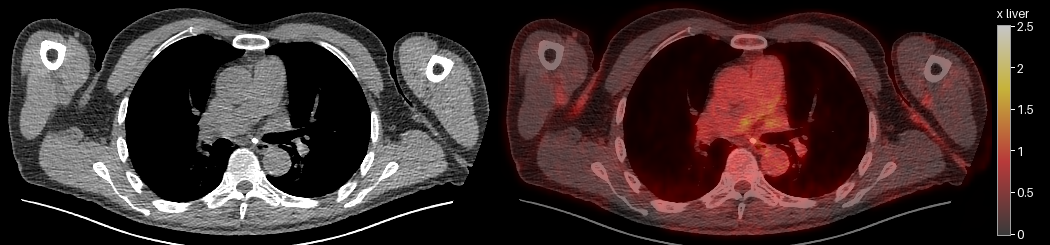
PET/CT with FDG, transverse slice; CT on the left, PET fused with CT on the right.
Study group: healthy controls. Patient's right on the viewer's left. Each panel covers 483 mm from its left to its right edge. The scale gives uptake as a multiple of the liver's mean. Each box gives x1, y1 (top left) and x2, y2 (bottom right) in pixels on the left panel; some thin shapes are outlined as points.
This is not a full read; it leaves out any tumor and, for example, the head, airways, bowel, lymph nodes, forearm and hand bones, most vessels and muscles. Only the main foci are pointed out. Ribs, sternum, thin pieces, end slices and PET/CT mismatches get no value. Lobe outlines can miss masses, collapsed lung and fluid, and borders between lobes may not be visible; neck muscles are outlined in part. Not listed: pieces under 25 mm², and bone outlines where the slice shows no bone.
The slice passes through the chest.
Structures:
- Left lower lobe: x1=267 y1=147 x2=357 y2=197; mean uptake 0.3 times the liver's
- Right lower lobe: x1=138 y1=144 x2=231 y2=202; mean uptake 0.3 times the liver's
- Left upper lobe: x1=266 y1=44 x2=369 y2=166; mean uptake 0.2 times the liver's
- Right upper lobe: x1=126 y1=35 x2=242 y2=171; mean uptake 0.1 times the liver's
- Aorta: x1=215 y1=69 x2=250 y2=103 and x1=263 y1=147 x2=291 y2=177; mean uptake 0.8 times the liver's
- Pulmonary artery: outline 263,59 278,61 284,70 284,83 276,106 236,134 219,135 209,140 202,138 200,130 203,127 221,124 250,97 254,67 and x1=300 y1=145 x2=307 y2=152; mean uptake 0.9 times the liver's
- Left deep back muscles: x1=248 y1=201 x2=284 y2=220; mean uptake 0.4 times the liver's
- Right deep back muscles: x1=202 y1=201 x2=238 y2=220; mean uptake 0.4 times the liver's
- Left humerus: x1=426 y1=55 x2=452 y2=82; mean uptake 0.2 times the liver's
- Right humerus: x1=40 y1=40 x2=65 y2=69; mean uptake 0.2 times the liver's
- Left scapula: outline 390,162 397,164 393,173 376,183 360,201 351,206 345,206 360,192 373,186
- Right scapula: outline 97,162 101,162 105,166 116,190 121,195 126,197 135,207 140,209 147,209 147,214 130,205 115,191 107,180 101,177 95,171 93,166
- Sternum: x1=233 y1=34 x2=268 y2=49
- Vertebrae (parts of two levels): outline 242,148 258,161 258,186 272,195 278,204 268,203 258,195 246,197 253,184 243,178 235,185 241,198 231,197 218,206 208,206 214,196 230,187 226,172 228,164 231,155 and x1=240 y1=202 x2=245 y2=218; mean uptake 0.8 times the liver's
- Right ribs: x1=153 y1=31 x2=187 y2=57 and x1=119 y1=98 x2=127 y2=123 and x1=117 y1=138 x2=127 y2=161 and x1=126 y1=173 x2=141 y2=192 and x1=202 y1=175 x2=227 y2=203 and x1=154 y1=201 x2=192 y2=211
- Left ribs: x1=320 y1=42 x2=356 y2=75 and x1=371 y1=111 x2=378 y2=141 and x1=362 y1=153 x2=373 y2=174 and outline 263,174 272,186 283,193 296,198 310,199 316,203 313,206 283,205 261,184 and x1=337 y1=182 x2=355 y2=200